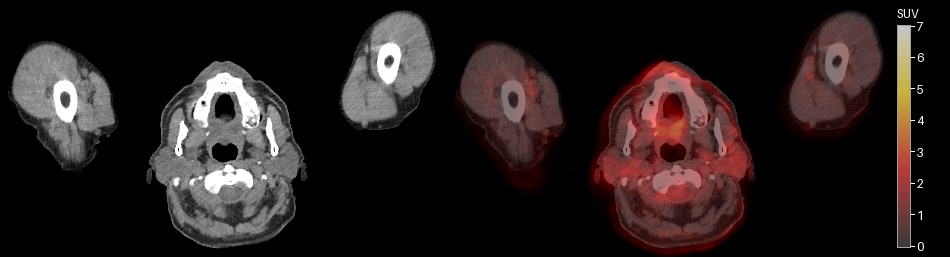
PET/CT with FDG, axial view; left: CT; right: fused PET/CT.
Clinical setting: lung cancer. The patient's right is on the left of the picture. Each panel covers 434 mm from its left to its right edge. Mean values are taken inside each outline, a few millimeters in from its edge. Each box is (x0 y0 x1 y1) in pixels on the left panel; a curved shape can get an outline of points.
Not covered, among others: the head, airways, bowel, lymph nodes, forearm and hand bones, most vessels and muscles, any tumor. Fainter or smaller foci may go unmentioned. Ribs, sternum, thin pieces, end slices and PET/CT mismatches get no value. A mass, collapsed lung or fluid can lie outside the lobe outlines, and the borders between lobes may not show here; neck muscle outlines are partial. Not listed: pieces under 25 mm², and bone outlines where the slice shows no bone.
Level of the upper cervical spine.
Anatomy and uptake:
Left humerus: (378 41 400 82); SUVmean 0.4
Right humerus: (54 78 76 121); SUVmean 0.4
Cervical vertebrae (parts of two levels): (224 165 232 171) and (236 169 252 186) and (204 171 221 188) and (218 174 235 185)